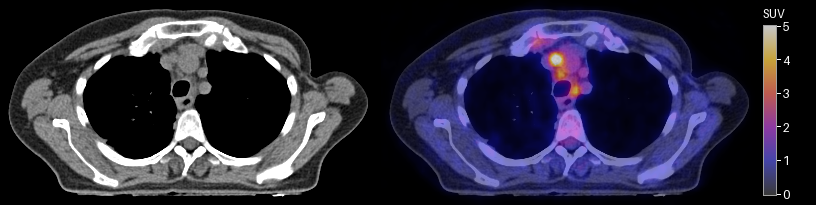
FDG PET/CT, transverse slice; left: CT; right: fused PET/CT.
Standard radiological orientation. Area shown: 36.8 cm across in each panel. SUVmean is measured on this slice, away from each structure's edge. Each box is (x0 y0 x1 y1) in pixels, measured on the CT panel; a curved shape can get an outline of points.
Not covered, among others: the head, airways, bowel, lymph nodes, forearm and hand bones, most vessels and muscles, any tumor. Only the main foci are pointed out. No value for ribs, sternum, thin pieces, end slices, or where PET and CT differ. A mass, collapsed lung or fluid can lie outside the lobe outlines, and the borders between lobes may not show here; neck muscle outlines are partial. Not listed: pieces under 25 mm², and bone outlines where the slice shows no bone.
Chest.
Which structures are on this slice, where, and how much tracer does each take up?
Left lower lobe at (209 139 256 156). Left upper lobe, (195 51 288 149), SUVmean about 0.3. Right upper lobe, (85 54 176 158), SUVmean about 0.4. Left deep back muscles (192 157 221 176): SUVmean about 1.0. Right deep back muscles (157 157 182 176): SUVmean about 0.9. Left clavicle at (205 34 218 45). The left scapula is at outline 318,112 323,112 324,117 311,129 305,145 292,163 292,171 282,178 259,181 259,173 284,161 297,149 309,117, SUVmean about 1.0. Right scapula at outline 55,119 65,119 68,122 73,146 99,172 116,180 115,185 100,183 94,179 92,170 71,147 67,132 53,124. Sternum: (155 21 213 38). The vertebrae (parts of two levels) are at (175 110 202 141) and (175 146 184 150) and (194 146 204 153) and (174 148 202 173) and (211 157 218 162), SUVmean about 1.8. Right ribs at (129 27 155 56) and (94 56 108 69) and (77 79 85 93) and (77 106 87 125) and outline 174,139 175,144 168,152 159,160 147,164 122,164 109,158 98,147 98,143 102,143 119,156 136,160 155,155 169,146. The left ribs are at outline 215,24 239,39 247,52 229,50 223,44 222,34 and (265 56 279 70) and (288 76 296 93) and (282 114 293 135) and outline 204,138 212,148 227,156 238,159 259,159 245,164 222,162 205,147 202,142.
Focal uptake in the chest, near the midline, at (168 52 182 66): peak over SUV 5, where the scale ends. Focal uptake in the chest, near the midline, next to the left upper lobe, at (190 85 197 94): peak SUV 4.2 in this picture. There is a focus of increased uptake in the chest, near the midline (peak SUV 3.8 in this picture), at (176 68 184 78).